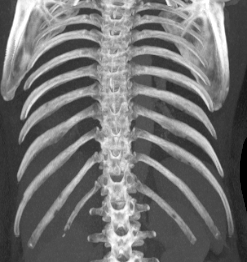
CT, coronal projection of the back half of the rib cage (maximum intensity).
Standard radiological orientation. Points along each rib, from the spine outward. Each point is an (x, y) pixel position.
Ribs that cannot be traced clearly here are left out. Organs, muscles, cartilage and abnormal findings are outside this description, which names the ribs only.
Right rib 1: (70, 1)
Right rib 3: (90, 4)
Left rib 3: (148, 6)
Right rib 4: (88, 19)
Left rib 4: (146, 19)
Right rib 5: (86, 34) (65, 37) (43, 51)
Left rib 5: (144, 33) (165, 36)
Right rib 6: (84, 52) (63, 58) (43, 69)
Left rib 6: (143, 49) (164, 53) (184, 63)
Right rib 7: (84, 71) (64, 78) (43, 88)
Left rib 7: (143, 69) (164, 73) (185, 81)
Right rib 8: (85, 91) (65, 99) (44, 110)
Left rib 8: (143, 90) (164, 96) (186, 105)
Right rib 9: (86, 113) (65, 127) (44, 140)
Left rib 9: (144, 112) (165, 122) (186, 131)
Right rib 10: (86, 137) (65, 154) (45, 173)
Left rib 10: (144, 134) (165, 145) (186, 157)
Right rib 11: (87, 166) (67, 190) (49, 214)
Left rib 11: (145, 158) (166, 173) (189, 194)
Right rib 12: (89, 194) (70, 220)
Left rib 12: (147, 190) (170, 210) (193, 239)